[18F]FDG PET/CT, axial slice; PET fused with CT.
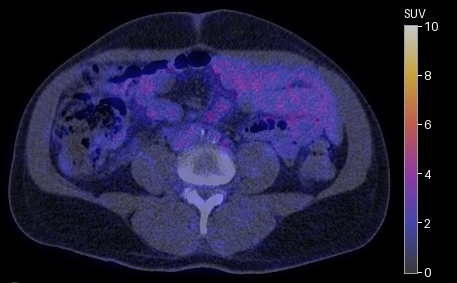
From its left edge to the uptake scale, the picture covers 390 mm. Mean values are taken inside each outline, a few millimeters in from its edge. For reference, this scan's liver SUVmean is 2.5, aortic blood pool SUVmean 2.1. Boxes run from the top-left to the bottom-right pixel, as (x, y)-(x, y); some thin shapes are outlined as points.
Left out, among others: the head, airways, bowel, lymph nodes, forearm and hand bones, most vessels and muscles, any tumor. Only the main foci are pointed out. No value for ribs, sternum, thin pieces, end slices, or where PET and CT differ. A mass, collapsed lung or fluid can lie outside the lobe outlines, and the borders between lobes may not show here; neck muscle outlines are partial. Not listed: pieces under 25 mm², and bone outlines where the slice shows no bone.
Abdomen.
Structures:
- Left common iliac artery: (207, 129)-(220, 142)
- Right common iliac artery: (189, 124)-(205, 137)
- Left deep back muscles: (212, 199)-(272, 252); SUVmean 0.9
- Right deep back muscles: (135, 201)-(197, 252); SUVmean 0.8
- Left psoas: (238, 143)-(277, 189); SUVmean 1.0
- Right psoas: (132, 146)-(175, 189); SUVmean 1.0
- Vertebra: outline (222, 155) (231, 161) (234, 169) (226, 182) (193, 183) (179, 174) (179, 170) (183, 169) (190, 178) (196, 176) (206, 179) (210, 176) (223, 178) (227, 174) (227, 167) (222, 165) and outline (190, 192) (195, 192) (204, 203) (212, 196) (221, 195) (220, 203) (216, 203) (206, 216) (205, 232) (201, 232) (201, 210) (195, 203) (187, 200)